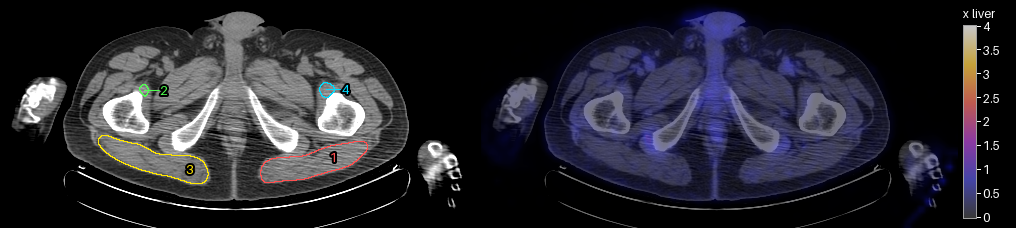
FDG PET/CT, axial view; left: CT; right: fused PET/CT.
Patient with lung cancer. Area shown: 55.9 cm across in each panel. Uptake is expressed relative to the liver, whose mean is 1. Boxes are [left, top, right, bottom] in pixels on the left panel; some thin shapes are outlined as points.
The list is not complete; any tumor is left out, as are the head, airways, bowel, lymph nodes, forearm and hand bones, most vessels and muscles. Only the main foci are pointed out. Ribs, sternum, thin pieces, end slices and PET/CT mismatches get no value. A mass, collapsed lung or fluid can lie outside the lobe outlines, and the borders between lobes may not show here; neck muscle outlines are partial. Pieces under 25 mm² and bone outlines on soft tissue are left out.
The slice passes through the pelvis.
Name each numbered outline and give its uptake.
1: left gluteus maximus, mean uptake 0.3 times the liver's
2: right iliopsoas
3: right gluteus maximus, mean uptake 0.3 times the liver's
4: left iliopsoas
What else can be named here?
Left inferior pubic (ischiopubic) ramus and ischium: outline 245,87 251,90 262,109 273,120 297,133 293,149 284,151 270,140 252,107; mean uptake 0.2 times the liver's
Right inferior pubic (ischiopubic) ramus and ischium: outline 215,89 218,89 217,98 199,136 189,147 176,150 172,144 173,132 190,123 200,113; mean uptake 0.2 times the liver's
Left femur: [318, 93, 364, 136]; mean uptake 0.1 times the liver's
Right femur: [102, 92, 148, 133]; mean uptake 0.2 times the liver's